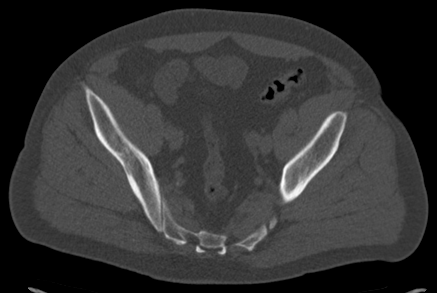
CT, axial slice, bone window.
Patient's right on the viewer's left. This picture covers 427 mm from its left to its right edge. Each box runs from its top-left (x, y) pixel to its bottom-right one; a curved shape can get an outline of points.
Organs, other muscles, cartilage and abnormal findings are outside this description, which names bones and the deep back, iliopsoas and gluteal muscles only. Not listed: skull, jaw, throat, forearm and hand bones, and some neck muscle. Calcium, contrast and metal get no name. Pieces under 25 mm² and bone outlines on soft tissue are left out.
Pelvis.
On this slice:
Left ilium: (280, 111) to (346, 203) and (270, 219) to (275, 226)
Right ilium: outline (83, 85) (108, 105) (126, 135) (148, 157) (159, 185) (160, 223) (157, 226) (153, 226) (144, 212) (121, 164) (96, 135)
Sacrum: outline (163, 197) (172, 220) (180, 227) (192, 231) (193, 233) (199, 233) (203, 230) (207, 233) (219, 234) (220, 236) (223, 234) (226, 238) (225, 253) (223, 255) (218, 253) (217, 247) (204, 247) (203, 252) (196, 252) (196, 245) (199, 244) (200, 241) (195, 234) (191, 232) (185, 233) (186, 243) (183, 244) (176, 244) (174, 241) (167, 238) (161, 230) (161, 225) (163, 224) and outline (263, 225) (265, 225) (266, 233) (251, 250) (235, 244) (243, 241)
Left gluteus maximus: (255, 202) to (402, 264)
Right gluteus maximus: (35, 182) to (157, 250)
Left gluteus medius: (300, 125) to (392, 215)
Right gluteus medius: (43, 110) to (129, 204)
Left gluteus minimus: outline (357, 116) (369, 117) (374, 126) (363, 139) (354, 160) (334, 178) (318, 186) (315, 179) (340, 152) (349, 122)
Right gluteus minimus: outline (73, 94) (82, 99) (89, 126) (114, 157) (122, 176) (110, 172) (67, 123) (66, 105)
Left iliopsoas: (273, 90) to (348, 155)
Right iliopsoas: (92, 79) to (162, 150)